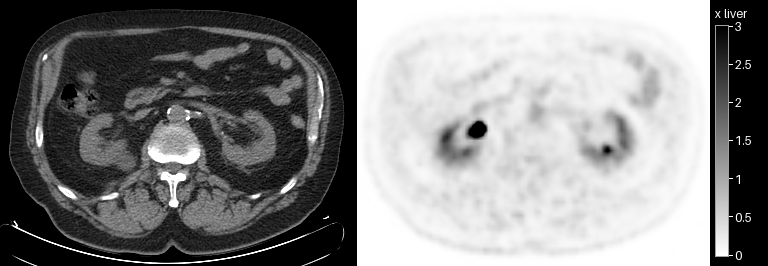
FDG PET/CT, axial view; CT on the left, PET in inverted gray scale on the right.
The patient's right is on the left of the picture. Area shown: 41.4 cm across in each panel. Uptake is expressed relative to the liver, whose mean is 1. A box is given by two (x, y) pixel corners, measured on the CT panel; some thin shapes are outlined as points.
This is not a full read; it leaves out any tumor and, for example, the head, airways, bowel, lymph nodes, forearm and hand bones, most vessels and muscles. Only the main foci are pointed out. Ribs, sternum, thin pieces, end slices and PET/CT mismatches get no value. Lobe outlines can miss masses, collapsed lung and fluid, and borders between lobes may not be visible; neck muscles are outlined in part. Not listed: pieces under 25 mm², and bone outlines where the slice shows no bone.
Abdominal level.
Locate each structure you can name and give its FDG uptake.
| Structure | Location | Uptake |
|---|---|---|
| left kidney | (221, 111)-(274, 165) | mean uptake 1.5 times the liver's |
| right kidney | (79, 113)-(126, 165) | mean uptake 1.6 times the liver's |
| pancreas | (137, 88)-(167, 103) | mean uptake 0.4 times the liver's |
| aorta | (166, 104)-(187, 122) | mean uptake 0.9 times the liver's |
| inferior vena cava | (136, 109)-(149, 119) | - |
| left deep back muscles | (179, 184)-(246, 230) | mean uptake 0.3 times the liver's |
| right deep back muscles | (100, 185)-(167, 232) | mean uptake 0.3 times the liver's |
| right psoas | (142, 152)-(148, 165) | - |
| vertebra | (149, 149)-(198, 163) and (161, 172)-(184, 206) | - |
| right ribs | (36, 125)-(42, 146) and (58, 186)-(75, 198) and (100, 193)-(117, 199) | - |
| left ribs | (310, 136)-(315, 140) and (281, 178)-(296, 193) and (251, 194)-(259, 198) | - |
On PET there is increased uptake at (246, 146)-(254, 154), in or next to the left kidney (peak above 3 times the liver's mean, the top of the scale). On PET there is increased uptake at (85, 131)-(94, 144) and (110, 121)-(129, 138), in or next to the right kidney (highest among them: peak above 3 times the liver's mean, the top of the scale).